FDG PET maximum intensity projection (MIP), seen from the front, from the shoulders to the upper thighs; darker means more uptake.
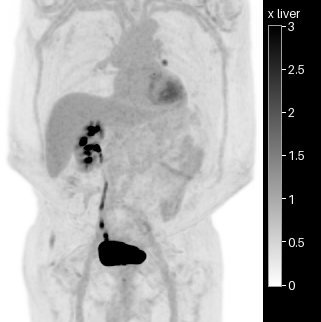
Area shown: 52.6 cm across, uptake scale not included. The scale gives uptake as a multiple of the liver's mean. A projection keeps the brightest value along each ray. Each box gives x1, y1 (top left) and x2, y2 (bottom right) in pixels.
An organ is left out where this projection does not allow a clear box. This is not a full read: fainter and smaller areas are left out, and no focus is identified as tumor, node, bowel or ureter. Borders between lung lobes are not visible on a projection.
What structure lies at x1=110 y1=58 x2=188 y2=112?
Heart, peak uptake 2.0 times the liver's mean.
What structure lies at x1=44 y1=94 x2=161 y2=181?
Liver, projected value about 1.1 x the liver's mean.
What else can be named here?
Urinary bladder: x1=96 y1=232 x2=146 y2=269; peak over 3 x liver, where the scale ends
Right kidney: x1=71 y1=115 x2=107 y2=174; peak over 3 x liver, where the scale ends
A focus of increased uptake lies in the left lung field, in or next to the left lower lobe, at x1=161 y1=60 x2=167 y2=66; peak uptake 2.0 times the liver's mean.
Further increased uptake at x1=99 y1=220 x2=104 y2=228 (peak over 3 x liver, where the scale ends) lies outside the named organs, though on this projection it may overlap them.